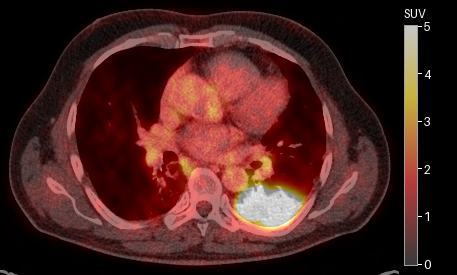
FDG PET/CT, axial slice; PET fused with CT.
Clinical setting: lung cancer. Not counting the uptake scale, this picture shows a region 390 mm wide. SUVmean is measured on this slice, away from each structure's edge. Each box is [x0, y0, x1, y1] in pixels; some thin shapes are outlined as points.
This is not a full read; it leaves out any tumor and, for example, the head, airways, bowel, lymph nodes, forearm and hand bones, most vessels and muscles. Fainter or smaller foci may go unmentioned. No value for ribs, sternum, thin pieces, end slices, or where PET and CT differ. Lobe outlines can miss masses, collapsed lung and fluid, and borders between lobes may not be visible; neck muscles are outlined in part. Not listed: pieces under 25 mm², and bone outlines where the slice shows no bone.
Chest.
| Structure | Location | Uptake |
|---|---|---|
| left lower lobe | [272, 167, 309, 191] | - |
| right lower lobe | [89, 158, 185, 219] | SUVmean 1.0 |
| right middle lobe | [75, 70, 160, 171] | SUVmean 0.7 |
| left upper lobe | [261, 53, 325, 180] | SUVmean 0.9 |
| right upper lobe | [97, 47, 193, 94] | SUVmean 0.4 |
| myocardium | [232, 78, 287, 132] | SUVmean 1.5 |
| left atrium | [186, 124, 234, 157] | SUVmean 1.8 |
| right atrium | [163, 75, 174, 99] | - |
| right ventricle | [204, 52, 260, 97] | SUVmean 1.4 |
| aorta | [169, 73, 219, 117] and [223, 166, 248, 191] | SUVmean 2.1 |
| pulmonary artery | [151, 141, 165, 154] | - |
| left deep back muscles | [207, 224, 240, 245] | SUVmean 0.8 |
| right deep back muscles | [157, 223, 197, 245] | SUVmean 0.8 |
| left scapula | outline 353,173 356,173 353,186 338,195 328,209 314,217 309,217 312,212 327,207 | - |
| right scapula | outline 49,178 61,185 72,197 75,207 80,213 89,218 98,219 100,223 77,213 68,196 55,192 49,187 47,182 | - |
| sternum | [178, 33, 213, 47] | - |
| vertebrae (parts of two levels) | outline 195,169 208,170 216,176 220,186 217,209 236,229 209,219 207,217 214,206 206,199 194,204 199,217 189,217 173,228 167,226 172,218 191,206 189,178 and [198, 223, 206, 234] | - |
| right ribs | [94, 41, 129, 68] and [67, 104, 76, 137] and [72, 156, 82, 180] and outline 87,190 93,192 115,217 127,223 143,226 139,228 115,226 95,208 and [163, 193, 188, 221] | - |
| left ribs | [267, 44, 297, 63] and [323, 106, 331, 135] and [320, 155, 331, 185] and outline 224,196 240,217 261,227 282,226 312,198 313,202 290,231 267,236 238,228 221,208 | - |
Increased uptake in the chest, left of the midline, next to a left rib and the left lower lobe covers [235, 183, 303, 227] (peak above SUV 5, the top of the scale).